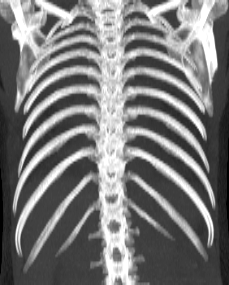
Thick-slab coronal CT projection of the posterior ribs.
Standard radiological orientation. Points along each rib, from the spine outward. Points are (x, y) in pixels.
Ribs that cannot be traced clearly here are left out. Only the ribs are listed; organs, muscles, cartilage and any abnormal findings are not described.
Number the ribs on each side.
Right 1st rib: (79, 6)
Right 2nd rib: (59, 23)
Right 3rd rib: (80, 26) (60, 34)
Right 4th rib: (82, 38) (61, 45)
Right 5th rib: (83, 53) (62, 58) (41, 72)
Right 6th rib: (83, 69) (62, 73) (41, 86)
Right 7th rib: (83, 88) (62, 93) (41, 107)
Right 8th rib: (82, 109) (62, 115) (40, 131)
Right 9th rib: (82, 128) (61, 140) (40, 156)
Right 10th rib: (82, 152) (61, 168) (41, 188)
Right 11th rib: (82, 183) (63, 205) (45, 233)
Right 12th rib: (85, 216) (67, 242)
Left 1st rib: (137, 2)
Left 3rd rib: (138, 22)
Left 4th rib: (140, 36) (161, 41)
Left 5th rib: (141, 51) (162, 57)
Left 6th rib: (141, 69) (162, 76) (183, 87)
Left 7th rib: (141, 90) (162, 95) (182, 108)
Left 8th rib: (141, 109) (162, 116) (182, 131)
Left 9th rib: (140, 130) (161, 140) (182, 155)
Left 10th rib: (140, 153) (161, 166) (183, 184)
Left 11th rib: (141, 183) (163, 203) (186, 228)
Left 12th rib: (143, 214) (166, 233)